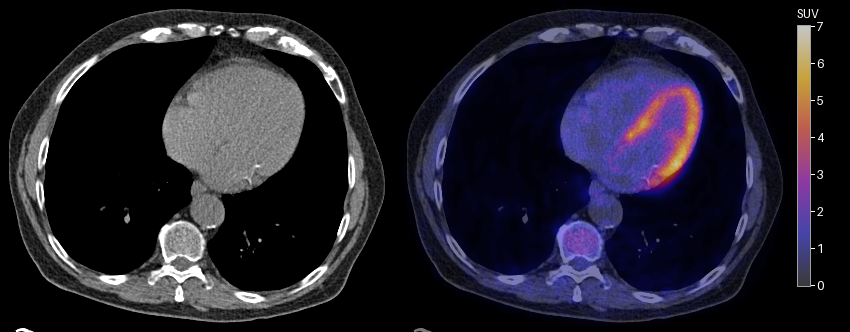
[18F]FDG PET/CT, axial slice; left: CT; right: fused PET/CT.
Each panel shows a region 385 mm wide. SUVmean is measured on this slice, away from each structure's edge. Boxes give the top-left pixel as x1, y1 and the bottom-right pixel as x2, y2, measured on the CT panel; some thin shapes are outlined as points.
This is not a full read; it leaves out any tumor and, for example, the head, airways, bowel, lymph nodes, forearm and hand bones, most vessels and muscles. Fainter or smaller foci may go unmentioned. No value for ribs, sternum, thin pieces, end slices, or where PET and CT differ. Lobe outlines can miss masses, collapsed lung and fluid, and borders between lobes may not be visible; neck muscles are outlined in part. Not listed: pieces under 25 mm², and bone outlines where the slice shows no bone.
Chest.
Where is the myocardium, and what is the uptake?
Outline 281,79 297,83 306,96 308,115 300,142 292,158 277,175 254,187 241,187 238,185 241,180 266,170 284,152 298,122 298,96 291,87 278,88 264,100 249,122 225,138 220,147 216,137 261,89; SUVmean about 3.8.
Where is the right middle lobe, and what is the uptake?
At x1=56 y1=37 x2=214 y2=150; SUVmean about 0.2.
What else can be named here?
Right ventricle: x1=188 y1=62 x2=281 y2=136; SUVmean about 1.2
Left atrium: x1=198 y1=151 x2=240 y2=189; SUVmean about 1.3
Left ventricle: x1=219 y1=88 x2=298 y2=179; SUVmean about 2.3
Vertebrae (parts of two levels): x1=161 y1=222 x2=203 y2=262 and outline 164,265 178,271 198,268 204,276 211,279 212,286 207,289 205,283 194,275 187,276 183,281 178,281 172,275 164,275 150,284 148,277 152,271 and x1=176 y1=285 x2=181 y2=301; SUVmean about 1.9
Right deep back muscles: x1=127 y1=279 x2=174 y2=299; SUVmean about 0.9
Left ribs: x1=323 y1=67 x2=344 y2=102 and x1=349 y1=157 x2=354 y2=189 and x1=336 y1=214 x2=348 y2=242 and x1=292 y1=267 x2=324 y2=292 and x1=235 y1=293 x2=261 y2=301
Left upper lobe: outline 265,51 277,51 311,62 331,89 340,116 321,116 305,125 309,105 304,89 283,65 265,55; SUVmean about 0.2
Left deep back muscles: x1=185 y1=280 x2=232 y2=307; SUVmean about 0.8
Left lower lobe: x1=208 y1=116 x2=346 y2=290; SUVmean about 0.3
Right atrium: x1=161 y1=102 x2=214 y2=167; SUVmean about 1.2
Right lower lobe: x1=45 y1=119 x2=191 y2=273; SUVmean about 0.3
Sternum: x1=213 y1=27 x2=222 y2=34
Aorta: x1=190 y1=194 x2=224 y2=227; SUVmean about 0.8
Right ribs: outline 90,60 92,62 89,67 70,86 63,99 56,102 62,86 82,65 and x1=38 y1=139 x2=47 y2=169 and x1=36 y1=182 x2=43 y2=210 and x1=50 y1=236 x2=77 y2=270 and x1=101 y1=276 x2=126 y2=282